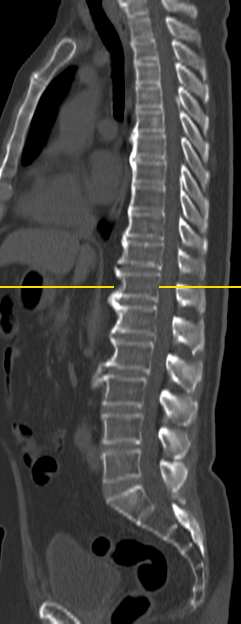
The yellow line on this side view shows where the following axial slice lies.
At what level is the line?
The line crosses the T12 vertebral body.
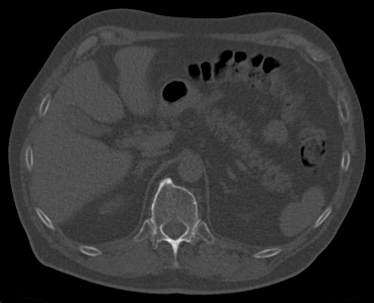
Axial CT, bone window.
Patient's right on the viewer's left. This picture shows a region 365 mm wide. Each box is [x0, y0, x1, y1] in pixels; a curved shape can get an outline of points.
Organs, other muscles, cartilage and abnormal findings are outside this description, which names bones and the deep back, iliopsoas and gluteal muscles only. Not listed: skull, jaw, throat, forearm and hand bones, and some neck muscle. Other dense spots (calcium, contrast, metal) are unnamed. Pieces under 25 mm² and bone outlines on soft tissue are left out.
Labeled structures:
T12 vertebra: [151, 181, 198, 266]
Left 8th rib: [337, 98, 347, 120]
Left 9th rib: [342, 150, 349, 169]
Left 10th rib: [314, 207, 332, 226]
Left 11th rib: [254, 249, 281, 257]
Left 12th rib: [201, 224, 215, 243]
Right 8th rib: [40, 93, 50, 114]
Right 9th rib: [27, 145, 32, 169]
Right 10th rib: [36, 207, 52, 228]
Right 11th rib: [79, 245, 101, 255]
Right 12th rib: [134, 221, 148, 240]
Left deep back muscles: [182, 245, 258, 277]
Right deep back muscles: [97, 244, 170, 272]